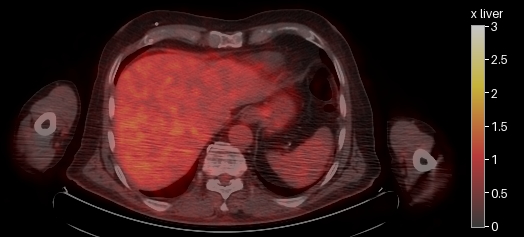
18F-FDG PET/CT, axial slice; PET fused with CT.
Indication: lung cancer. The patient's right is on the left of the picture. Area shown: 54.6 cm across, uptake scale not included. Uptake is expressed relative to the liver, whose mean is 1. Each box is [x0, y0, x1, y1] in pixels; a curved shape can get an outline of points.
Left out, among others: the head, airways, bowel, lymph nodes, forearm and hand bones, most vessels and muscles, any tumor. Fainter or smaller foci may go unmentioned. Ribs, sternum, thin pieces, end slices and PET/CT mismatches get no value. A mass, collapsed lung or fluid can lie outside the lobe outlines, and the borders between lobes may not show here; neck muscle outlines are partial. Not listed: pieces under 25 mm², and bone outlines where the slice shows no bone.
Lower chest and upper abdomen.
Anatomy and uptake:
Liver: [114, 54, 269, 189]; mean uptake on this slice 1.0 times the whole liver's mean
Lower lobe of the left lung: outline 258,176 270,184 287,187 288,189 301,189 302,187 309,186 298,193 283,195 267,188
Lower lobe of the right lung: outline 196,161 195,171 182,193 173,197 143,193 164,189 173,184 186,175
Middle lobe of the right lung: [120, 48, 145, 69]
Upper lobe of the left lung: [321, 50, 336, 75]
Spleen: [266, 127, 330, 185]; about 0.7 x liver
Stomach with its contents: [261, 99, 292, 129]
Right ventricle: [253, 52, 280, 71]
Aorta: [229, 125, 252, 148]; about 0.7 x liver
IVC: [207, 121, 220, 133]
Left paraspinal muscles: [229, 193, 273, 214]; about 0.3 x liver
Right paraspinal muscles: [180, 193, 219, 214]; about 0.4 x liver
Left humerus: [413, 149, 435, 170]; about 0.1 x liver
Right humerus: [35, 112, 55, 135]; about 0.2 x liver
Sternum: [215, 33, 242, 47]
Vertebrae (parts of two levels): [203, 145, 245, 175] and [207, 182, 242, 198] and [221, 204, 226, 210]
Right ribs: [144, 37, 150, 44] and [109, 58, 119, 82] and [109, 98, 113, 117] and [108, 132, 114, 150] and [115, 166, 128, 187] and [144, 199, 170, 210]
Left ribs: [307, 32, 323, 47] and [334, 61, 343, 83] and [340, 96, 345, 115] and [339, 129, 344, 148] and [322, 163, 337, 184] and [275, 197, 304, 206]